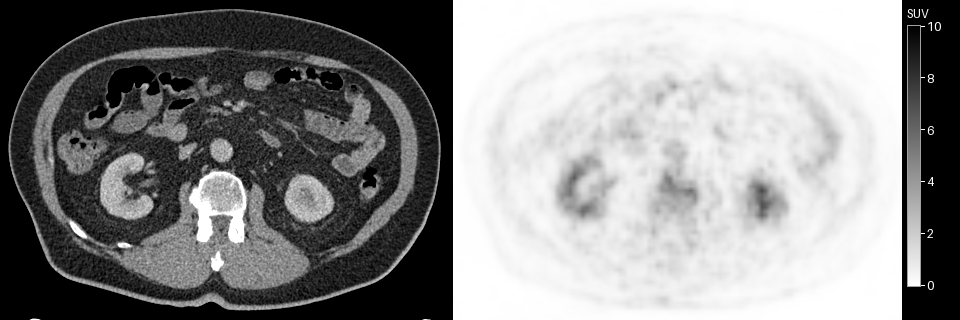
[18F]FDG PET/CT, transverse slice; left: CT; right: PET, darker meaning more uptake.
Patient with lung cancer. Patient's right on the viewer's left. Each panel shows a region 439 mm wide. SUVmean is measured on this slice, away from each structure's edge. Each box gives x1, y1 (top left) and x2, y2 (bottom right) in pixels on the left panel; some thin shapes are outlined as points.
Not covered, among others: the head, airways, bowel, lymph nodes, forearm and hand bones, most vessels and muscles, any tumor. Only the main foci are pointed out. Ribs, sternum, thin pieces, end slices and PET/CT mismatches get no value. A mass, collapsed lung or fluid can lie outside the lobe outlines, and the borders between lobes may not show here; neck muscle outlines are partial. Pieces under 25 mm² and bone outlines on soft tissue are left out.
The slice passes through the abdomen.
Outlined structures:
- Left kidney: x1=284 y1=175 x2=332 y2=222; mean SUV 4.0
- Right kidney: x1=99 y1=153 x2=152 y2=218; mean SUV 3.8
- Pancreas: x1=210 y1=106 x2=218 y2=111
- Aorta: x1=210 y1=138 x2=232 y2=162; mean SUV 2.3
- IVC: x1=179 y1=144 x2=194 y2=158
- Left paraspinal muscles: x1=227 y1=235 x2=301 y2=286; mean SUV 0.8
- Right paraspinal muscles: x1=127 y1=235 x2=211 y2=285; mean SUV 0.9
- Left psoas muscle: x1=249 y1=186 x2=261 y2=222; mean SUV 1.3
- Right psoas muscle: x1=179 y1=186 x2=191 y2=220
- Vertebrae (parts of two levels): x1=192 y1=172 x2=245 y2=242 and x1=204 y1=227 x2=211 y2=238 and x1=229 y1=227 x2=235 y2=240 and x1=212 y1=253 x2=221 y2=269; mean SUV 3.3
- Right ribs: x1=70 y1=219 x2=84 y2=237 and x1=118 y1=243 x2=129 y2=246
Increased uptake in or close to the left kidney lies at x1=301 y1=184 x2=319 y2=217; SUV up to 7.1 here. On PET there is increased uptake at x1=113 y1=169 x2=128 y2=195 and x1=126 y1=205 x2=137 y2=215, in or next to the right kidney (highest among them: SUV up to 6.4 here).